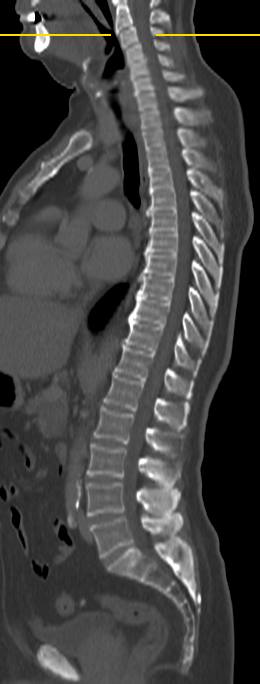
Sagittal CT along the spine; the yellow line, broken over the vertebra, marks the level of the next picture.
The slice is at C3.
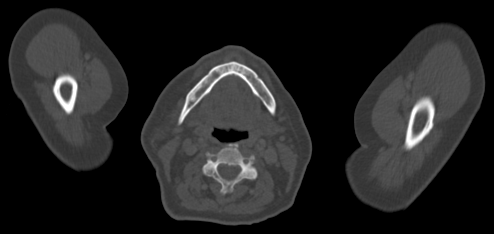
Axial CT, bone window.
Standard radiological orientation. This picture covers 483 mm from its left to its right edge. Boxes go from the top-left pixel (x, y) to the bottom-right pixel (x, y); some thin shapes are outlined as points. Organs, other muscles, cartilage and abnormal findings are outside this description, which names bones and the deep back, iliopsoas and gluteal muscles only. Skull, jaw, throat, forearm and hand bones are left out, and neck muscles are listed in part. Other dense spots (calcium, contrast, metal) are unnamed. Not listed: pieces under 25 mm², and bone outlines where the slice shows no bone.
[{"structure": "C3 vertebra", "location": "(203, 144) to (256, 193)"}, {"structure": "left humerus", "location": "(404, 95) to (434, 150)"}, {"structure": "right humerus", "location": "(53, 73) to (77, 114)"}]